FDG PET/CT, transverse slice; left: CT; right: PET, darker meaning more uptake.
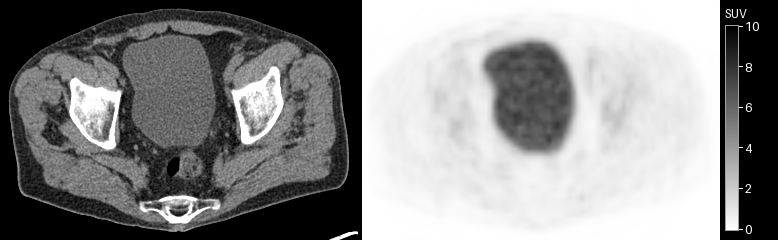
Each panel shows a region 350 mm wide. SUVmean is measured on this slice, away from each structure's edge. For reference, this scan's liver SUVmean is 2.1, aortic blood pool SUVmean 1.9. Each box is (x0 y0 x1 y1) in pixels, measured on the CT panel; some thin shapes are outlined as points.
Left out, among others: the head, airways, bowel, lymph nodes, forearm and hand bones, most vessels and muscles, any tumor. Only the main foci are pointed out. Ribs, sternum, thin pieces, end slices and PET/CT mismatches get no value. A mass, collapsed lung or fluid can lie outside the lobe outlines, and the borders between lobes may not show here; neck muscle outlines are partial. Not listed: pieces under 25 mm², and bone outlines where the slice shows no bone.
Pelvis.
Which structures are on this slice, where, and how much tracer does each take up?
The urinary bladder is at (126 36 215 134) and (171 137 181 142), peak SUV 7.9 in this picture. The left external iliac or femoral artery is at (230 53 245 66). Right external iliac or femoral artery: (94 58 106 67). Left external iliac or femoral vein: (223 62 234 81). The right external iliac or femoral vein is at (106 64 119 77). The left gluteus maximus is at (226 142 328 206), SUVmean 0.6. Right gluteus maximus (38 151 137 212): SUVmean 0.8. Left gluteus medius (267 68 331 152): SUVmean 0.8. The right gluteus medius is at (20 87 56 152), SUVmean 0.6. The left gluteus minimus is at outline 294,67 302,70 299,106 282,134 269,137 286,104, SUVmean 0.8. Right gluteus minimus outline 49,82 56,85 63,114 85,141 67,137 53,123 44,101 44,87: SUVmean 0.7. Left iliopsoas, (235 44 293 83), SUVmean 1.0. Right iliopsoas, (55 56 111 87), SUVmean 1.1. The left ilium and acetabulum are at (232 67 282 143), SUVmean 1.6. The right ilium and acetabulum are at (69 78 120 149), SUVmean 1.4. The sacrum is at (140 196 219 223), SUVmean 0.6.
Increased uptake in or close to the urinary bladder lies at (122 41 211 151); peak SUV 7.9 in this picture.